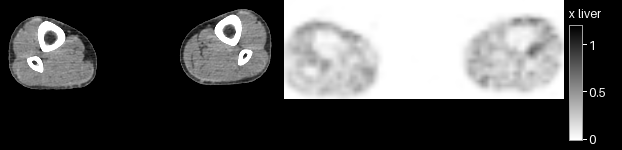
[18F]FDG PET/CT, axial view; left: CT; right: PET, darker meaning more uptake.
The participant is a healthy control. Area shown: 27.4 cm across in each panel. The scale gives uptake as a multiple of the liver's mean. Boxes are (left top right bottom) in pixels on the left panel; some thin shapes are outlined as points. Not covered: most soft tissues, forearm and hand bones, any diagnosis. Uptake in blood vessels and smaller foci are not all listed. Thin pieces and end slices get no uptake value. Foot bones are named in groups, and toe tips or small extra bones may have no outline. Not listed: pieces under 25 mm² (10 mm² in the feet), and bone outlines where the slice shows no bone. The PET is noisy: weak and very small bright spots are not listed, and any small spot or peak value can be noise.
The slice passes through the lower legs.
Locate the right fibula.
At (27 56 43 72).
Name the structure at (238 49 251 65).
Left fibula.
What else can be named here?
Right tibia: (37 21 64 52); about 0.2 x liver
Left tibia: (215 14 241 45); about 0.2 x liver